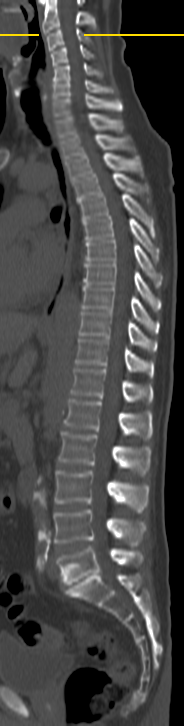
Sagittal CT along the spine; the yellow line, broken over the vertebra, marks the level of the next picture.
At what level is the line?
The line crosses the C3 vertebral body.
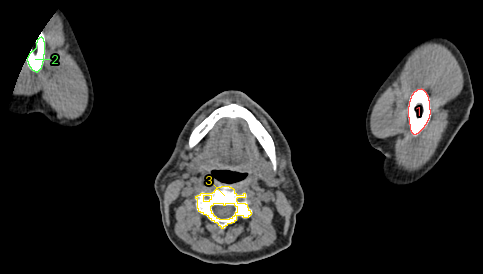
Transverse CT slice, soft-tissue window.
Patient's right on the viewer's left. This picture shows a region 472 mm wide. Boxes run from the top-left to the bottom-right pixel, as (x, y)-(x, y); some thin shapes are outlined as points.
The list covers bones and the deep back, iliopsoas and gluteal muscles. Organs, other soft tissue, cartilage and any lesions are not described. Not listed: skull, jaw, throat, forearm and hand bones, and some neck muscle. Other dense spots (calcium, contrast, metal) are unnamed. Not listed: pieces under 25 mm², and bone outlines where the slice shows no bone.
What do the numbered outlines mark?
1: left humerus
2: right humerus
3: C3 vertebra